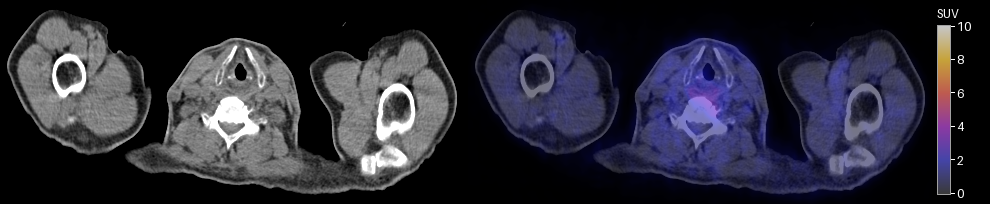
PET/CT with FDG, transverse slice; left: CT; right: fused PET/CT.
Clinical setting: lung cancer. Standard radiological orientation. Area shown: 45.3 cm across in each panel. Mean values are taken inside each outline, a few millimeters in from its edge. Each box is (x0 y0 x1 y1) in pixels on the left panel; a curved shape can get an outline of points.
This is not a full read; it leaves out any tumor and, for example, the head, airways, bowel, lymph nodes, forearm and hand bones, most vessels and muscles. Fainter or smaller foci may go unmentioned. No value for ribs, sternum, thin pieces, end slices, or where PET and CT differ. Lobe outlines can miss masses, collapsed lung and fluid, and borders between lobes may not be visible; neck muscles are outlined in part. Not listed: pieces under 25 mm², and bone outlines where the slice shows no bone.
The slice passes through the middle of the neck.
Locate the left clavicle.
At (360 156 375 173).
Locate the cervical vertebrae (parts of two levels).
At (221 98 240 106) and outline 241,103 248,112 251,110 247,115 251,121 262,118 265,122 260,123 253,134 241,134 228,146 216,129 204,123 201,113 213,116 218,106 224,112 240,112 243,109 242,106 238,108.
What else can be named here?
Left deep back muscles (part): (237 138 259 160); SUVmean 1.2
Left scapula: (375 144 407 167); SUVmean 0.7
Left humerus: (377 83 414 143); SUVmean 0.5
Right deep back muscles (part): (192 136 214 154); SUVmean 1.1
Right humerus: (52 54 85 97); SUVmean 0.4